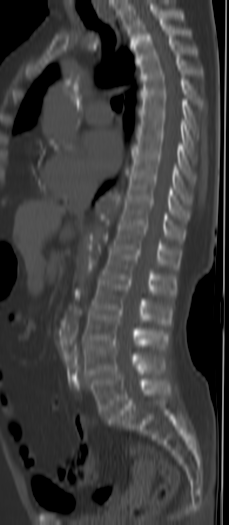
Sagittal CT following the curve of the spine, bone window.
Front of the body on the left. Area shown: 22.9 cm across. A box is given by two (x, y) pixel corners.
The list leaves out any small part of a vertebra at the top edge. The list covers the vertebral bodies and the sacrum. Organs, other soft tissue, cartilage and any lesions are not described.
C7 at (115, 0)-(127, 11) (only partly shown). T1 at (122, 13)-(139, 25). The T2 vertebra is at (129, 25)-(147, 44). T3 at (134, 45)-(153, 59). The T4 vertebra is at (140, 60)-(160, 74). T5: (143, 75)-(165, 94). The T6 vertebra is at (142, 95)-(165, 114). T7: (141, 115)-(163, 134). T8 at (134, 135)-(161, 154). T9 at (133, 160)-(158, 176). T10: (128, 180)-(154, 199). T11 at (121, 203)-(148, 224). T12 at (115, 229)-(143, 249). L1 at (106, 254)-(136, 279). L2: (94, 283)-(127, 309). L3: (85, 315)-(116, 339). The L4 vertebra is at (85, 350)-(115, 374). The L5 vertebra is at (93, 380)-(126, 406). The sacrum and coccyx are at (108, 400)-(200, 514).